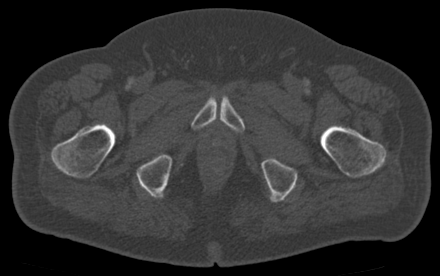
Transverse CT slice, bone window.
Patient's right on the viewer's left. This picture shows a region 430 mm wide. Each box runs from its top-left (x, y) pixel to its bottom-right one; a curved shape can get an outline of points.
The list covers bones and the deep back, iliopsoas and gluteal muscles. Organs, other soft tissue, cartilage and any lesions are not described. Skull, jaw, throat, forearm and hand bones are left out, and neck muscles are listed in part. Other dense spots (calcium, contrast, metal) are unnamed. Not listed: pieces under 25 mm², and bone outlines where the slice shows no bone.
The slice passes through the pelvis.
| Structure | Location |
|---|---|
| left ischium | (261, 158) to (297, 201) |
| left pubis | (220, 95) to (245, 134) |
| right ischium | (136, 155) to (171, 198) |
| right pubis | (191, 96) to (216, 131) |
| left femur | (320, 125) to (385, 177) |
| right femur | (51, 123) to (115, 177) |
| left gluteus maximus | (234, 178) to (398, 237) |
| right gluteus maximus | (47, 179) to (189, 237) |
| left iliopsoas muscle | (318, 93) to (344, 123) |
| right iliopsoas muscle | (90, 94) to (118, 123) |